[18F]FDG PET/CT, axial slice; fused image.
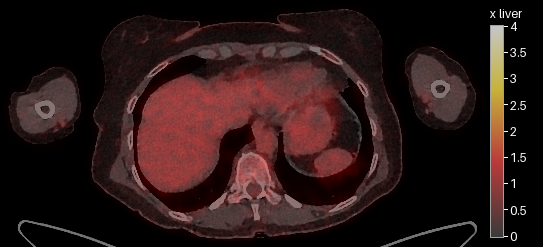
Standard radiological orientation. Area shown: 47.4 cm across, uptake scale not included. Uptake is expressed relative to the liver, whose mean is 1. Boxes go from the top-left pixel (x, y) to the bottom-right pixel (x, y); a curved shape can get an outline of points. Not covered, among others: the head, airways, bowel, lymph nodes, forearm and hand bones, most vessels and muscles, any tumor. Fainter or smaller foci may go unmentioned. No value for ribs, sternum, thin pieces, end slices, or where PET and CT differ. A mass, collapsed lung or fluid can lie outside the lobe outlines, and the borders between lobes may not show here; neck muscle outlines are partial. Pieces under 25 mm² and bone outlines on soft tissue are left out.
Lower chest and upper abdomen.
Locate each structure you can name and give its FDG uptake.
Liver (138, 74) to (258, 192): here 0.9 times the whole liver's mean. Lower lobe of the left lung outline (348, 94) (362, 96) (372, 130) (372, 163) (349, 198) (329, 204) (299, 201) (285, 189) (276, 173) (279, 139) (287, 166) (305, 179) (335, 179) (349, 173) (362, 153) (365, 127) (348, 100): about 0.2 x liver. The lower lobe of the right lung is at outline (247, 125) (253, 138) (233, 154) (223, 190) (206, 206) (186, 212) (170, 209) (142, 182) (138, 171) (153, 190) (167, 196) (187, 194) (201, 187) (221, 163) (224, 137) and (133, 90) to (149, 130), about 0.2 x liver. Middle lobe of the right lung at outline (185, 56) (197, 56) (201, 61) (152, 89) (144, 90) (156, 73). Upper lobe of the left lung: (348, 82) to (361, 95). Spleen (314, 148) to (353, 175): about 0.8 x liver. The stomach with its contents is at (285, 102) to (333, 155), about 0.9 x liver. Heart muscle at (300, 68) to (326, 97). The right ventricle is at (256, 62) to (311, 108), about 0.6 x liver. Aorta (256, 131) to (276, 152): about 0.9 x liver. The IVC is at (225, 111) to (249, 129), about 0.8 x liver. The left paraspinal muscles are at (260, 203) to (309, 224), about 0.2 x liver. Right paraspinal muscles, (206, 203) to (251, 224), about 0.2 x liver. Left humerus, (431, 79) to (450, 96), about 0.2 x liver. Right humerus, (35, 99) to (54, 118), about 0.2 x liver. Vertebrae (parts of two levels), (227, 151) to (279, 204) and (253, 205) to (258, 219), about 0.8 x liver. Right ribs: (147, 63) to (166, 77) and (127, 97) to (137, 113) and (129, 132) to (132, 150) and (132, 166) to (143, 188) and (210, 184) to (234, 208) and (170, 212) to (192, 221). Left ribs at (319, 49) to (342, 64) and (358, 82) to (368, 96) and (370, 120) to (376, 136) and (369, 154) to (377, 174) and (281, 193) to (300, 207) and (327, 197) to (356, 211).